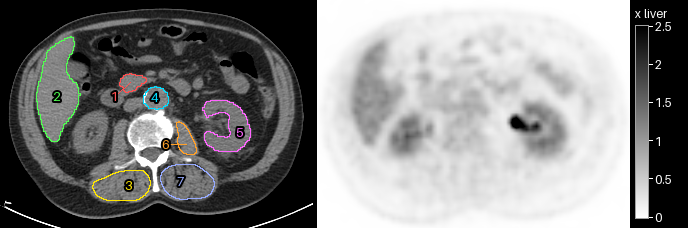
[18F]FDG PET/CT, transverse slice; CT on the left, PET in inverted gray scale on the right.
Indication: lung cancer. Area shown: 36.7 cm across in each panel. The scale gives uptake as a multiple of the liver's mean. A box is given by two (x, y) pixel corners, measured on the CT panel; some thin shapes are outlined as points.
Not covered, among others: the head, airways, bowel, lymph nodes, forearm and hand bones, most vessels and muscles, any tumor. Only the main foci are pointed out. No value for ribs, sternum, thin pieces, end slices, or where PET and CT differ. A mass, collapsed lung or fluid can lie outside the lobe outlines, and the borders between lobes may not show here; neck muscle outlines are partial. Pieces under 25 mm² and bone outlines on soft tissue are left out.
Abdominal level.
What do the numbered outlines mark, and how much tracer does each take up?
1: pancreas, mean uptake 0.6 times the liver's
2: liver, here 1.0 times the whole liver's mean
3: right deep back muscles, mean uptake 0.3 times the liver's
4: aorta, mean uptake 0.7 times the liver's
5: left kidney, mean uptake 1.1 times the liver's
6: left psoas, mean uptake 0.2 times the liver's
7: left deep back muscles, mean uptake 0.3 times the liver's
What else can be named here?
Gallbladder: (67, 61)-(86, 78)
Right kidney: (72, 111)-(106, 153); mean uptake 1.2 times the liver's
Inferior vena cava: (123, 97)-(141, 110)
Right psoas: (111, 122)-(126, 159); mean uptake 0.4 times the liver's
Vertebra: (127, 115)-(171, 191); mean uptake 0.6 times the liver's
On PET there is increased uptake at (194, 116)-(210, 129) and (216, 124)-(220, 128), in or next to the left kidney (brightest of these: peak above 2.5 times the liver's mean, the top of the scale).